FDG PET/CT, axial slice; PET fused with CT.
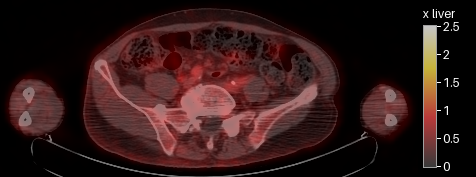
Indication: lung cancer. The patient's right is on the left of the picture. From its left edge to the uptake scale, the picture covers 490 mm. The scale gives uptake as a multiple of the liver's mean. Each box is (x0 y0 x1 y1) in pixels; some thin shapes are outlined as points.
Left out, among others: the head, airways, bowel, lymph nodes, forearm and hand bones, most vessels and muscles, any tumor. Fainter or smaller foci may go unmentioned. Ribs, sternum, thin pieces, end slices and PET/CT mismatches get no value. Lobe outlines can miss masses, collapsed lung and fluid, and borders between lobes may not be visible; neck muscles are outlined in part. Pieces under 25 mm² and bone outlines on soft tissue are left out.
The slice passes through the pelvis.
Right iliac artery at (191 66 202 76). The left iliac vein is at (218 81 237 93). The right iliac vein is at (182 77 195 87). Left deep back muscles, (217 138 248 157), mean uptake 0.3 times the liver's. Right deep back muscles (176 134 205 158): mean uptake 0.4 times the liver's. Right gluteus maximus: (145 143 157 149). Left gluteus medius, (268 108 306 135), mean uptake 0.2 times the liver's. Right gluteus medius, (93 78 154 137), mean uptake 0.3 times the liver's. The left psoas is at (242 76 267 100), mean uptake 0.3 times the liver's. The left iliacus is at (266 100 281 108). Right iliopsoas (113 74 177 105): mean uptake 0.3 times the liver's. Left ilium, outline 312,84 316,85 316,95 307,104 277,119 267,130 263,141 254,148 249,136 260,113 292,101, mean uptake 0.5 times the liver's. The right ilium is at outline 98,60 105,61 113,83 130,100 141,107 153,108 159,105 163,122 175,141 171,154 164,151 146,115 122,99 96,69 95,63, mean uptake 0.5 times the liver's. Sacrum (160 99 229 132) and (223 111 254 127): mean uptake 0.5 times the liver's. Vertebra (190 85 234 109) and (225 126 232 135): mean uptake 0.5 times the liver's.